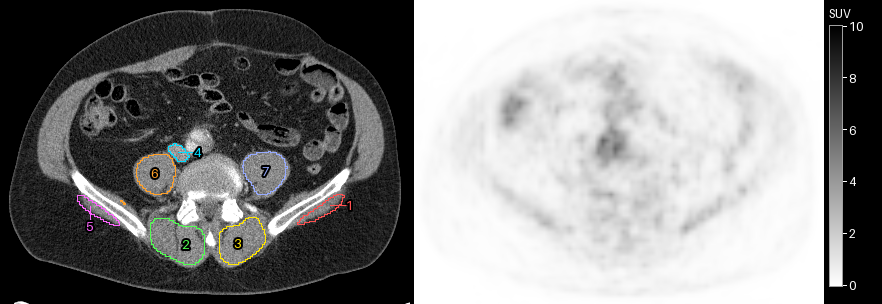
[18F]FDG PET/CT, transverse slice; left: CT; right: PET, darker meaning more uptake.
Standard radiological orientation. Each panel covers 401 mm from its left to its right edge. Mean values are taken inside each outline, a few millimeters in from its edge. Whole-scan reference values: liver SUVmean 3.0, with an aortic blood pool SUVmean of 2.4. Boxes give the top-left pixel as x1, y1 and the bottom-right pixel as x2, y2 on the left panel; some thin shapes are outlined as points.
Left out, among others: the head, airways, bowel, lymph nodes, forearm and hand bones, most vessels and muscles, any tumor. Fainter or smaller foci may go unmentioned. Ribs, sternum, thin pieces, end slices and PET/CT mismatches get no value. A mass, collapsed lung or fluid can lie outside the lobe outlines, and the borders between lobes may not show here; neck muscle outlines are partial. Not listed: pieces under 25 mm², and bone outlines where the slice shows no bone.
Lower abdomen, at the iliac crests.
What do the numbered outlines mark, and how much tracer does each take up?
1: left gluteus medius
2: right paraspinal muscles, mean SUV 1.1
3: left paraspinal muscles, mean SUV 1.0
4: IVC
5: right gluteus medius, mean SUV 0.7
6: right psoas muscle, mean SUV 1.2
7: left psoas muscle, mean SUV 1.1
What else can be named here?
Left iliac bone: outline 345,168 350,171 338,190 297,214 275,236 268,231 268,225 276,215 321,191; mean SUV 1.9
Right iliac bone: outline 73,169 97,192 135,215 145,228 144,236 136,236 115,214 83,193 71,177; mean SUV 1.9
Vertebrae (parts of two levels): outline 190,191 204,191 205,196 194,197 192,201 195,207 186,211 179,219 177,212 and x1=217 y1=194 x2=227 y2=196 and x1=223 y1=198 x2=242 y2=217 and x1=245 y1=203 x2=256 y2=211 and x1=223 y1=209 x2=238 y2=221 and x1=182 y1=211 x2=196 y2=224 and x1=206 y1=232 x2=215 y2=245
There is also increased uptake at x1=198 y1=142 x2=207 y2=155 and x1=184 y1=138 x2=194 y2=152 (highest among them: SUV up to 5.9 here).